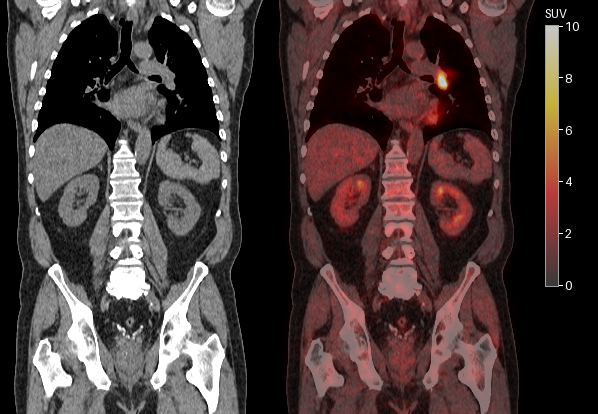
PET/CT with FDG, coronal view; CT on the left, PET fused with CT on the right.
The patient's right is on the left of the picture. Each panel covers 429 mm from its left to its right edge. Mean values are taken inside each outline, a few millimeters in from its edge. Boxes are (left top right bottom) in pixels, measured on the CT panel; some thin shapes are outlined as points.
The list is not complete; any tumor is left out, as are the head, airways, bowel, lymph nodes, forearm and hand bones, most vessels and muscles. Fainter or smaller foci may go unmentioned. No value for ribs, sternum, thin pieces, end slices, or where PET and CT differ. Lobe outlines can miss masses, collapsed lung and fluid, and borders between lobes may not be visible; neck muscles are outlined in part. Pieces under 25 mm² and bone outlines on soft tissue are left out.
The plane lies in the middle of the trunk.
Right adrenal gland: (98 165 102 169). Left kidney, (158 180 199 233), SUVmean 2.9, above the liver. Right kidney, (57 174 98 226), SUVmean 2.7, above the liver. Liver, (32 124 106 199), SUVmean 1.9. Left lower lobe, (151 64 219 143), SUVmean 0.5, well below the liver. Right lower lobe, (34 62 119 149), SUVmean 0.4, well below the liver. Left upper lobe (148 17 201 70) and (157 86 170 93): SUVmean 0.4, well below the liver. Right upper lobe, (54 15 117 72), SUVmean 0.4, well below the liver. Spleen, (156 133 219 183), SUVmean 1.7, similar to the liver. The left atrium is at (114 88 149 115), SUVmean 1.4, below the liver. The aorta is at (134 127 150 164) and (134 43 151 57), SUVmean 1.5, below the liver. The left iliac vein is at (148 290 159 310), SUVmean 1.5, below the liver. Portal and splenic vein: (184 155 188 160). Pulmonary artery, (140 62 174 81), SUVmean 1.3, below the liver. The left gluteus medius is at (199 275 224 329), SUVmean 1.4. Right gluteus medius, (31 277 56 344), SUVmean 1.2. The left gluteus minimus is at (187 290 204 334), SUVmean 1.3. Right gluteus minimus, (49 290 72 338), SUVmean 1.3. Left psoas, (142 202 163 284), SUVmean 1.0. The left iliopsoas is at outline 189,268 192,268 193,273 188,286 174,301 165,306 165,294 175,283 183,280, SUVmean 1.1. Right psoas (91 202 108 267): SUVmean 1.0. Right iliopsoas, (67 279 89 304), SUVmean 1.0. The left ilium, acetabulum and ischium are at outline 197,260 206,266 207,273 198,281 186,305 184,317 190,329 175,339 175,346 180,350 178,357 168,363 166,379 159,389 154,389 150,378 159,362 160,333 162,322 164,321 164,313 171,303 189,286, SUVmean 1.4. Right ilium, acetabulum and ischium, outline 53,264 58,264 66,286 88,307 91,313 92,329 97,343 100,366 109,380 107,389 100,389 87,377 85,363 79,359 76,347 68,336 68,330 73,325 71,305 59,285 48,273, SUVmean 1.4. The sacrum is at (112 285 142 297), SUVmean 1.3. The left clavicle is at (170 0 178 5). The left femur is at (172 332 223 413), SUVmean 1.0. Right femur (33 339 70 396) and (69 341 80 353): SUVmean 1.0. The left humerus is at (206 0 233 16), SUVmean 0.8. Right humerus (36 0 59 5): SUVmean 0.7. Left scapula at (189 2 195 12). Right scapula (42 0 61 18) and (31 62 35 78) and (71 0 78 5): SUVmean 1.6. Vertebrae (parts of 8 levels) (126 0 135 1) and (114 140 133 156) and (110 159 137 177) and (109 178 141 198) and (111 200 142 218) and (113 223 139 235) and (130 238 136 241) and (120 245 142 263) and (110 247 119 258) and (109 268 147 287): SUVmean 2.3. Right ribs at (87 7 97 16) and (71 21 79 27) and (59 34 66 42) and (51 52 56 59) and (44 69 50 78) and (40 88 44 95) and (35 101 41 110) and (32 120 37 130) and (29 146 33 156) and (28 172 32 183) and (36 208 39 214). Left ribs at (162 13 170 20) and (179 24 188 31) and (193 39 199 46) and (201 58 207 66) and (208 77 213 85) and (212 96 218 102) and (216 111 222 121) and (219 129 224 139) and (221 152 225 160) and (222 180 225 186) and (216 210 219 214).
Increased uptake in or close to the left kidney lies at (165 187 171 194), (182 215 190 224) and (183 193 185 196); highest among them: peak SUV 6.5 in this picture. On PET there is increased uptake at (85 180 90 186), in or next to the right kidney (peak SUV 6.0 in this picture).
Focal uptake in the left lung field, in or next to the left lower lobe, at (163 69 180 89): peak above SUV 10, the top of the scale.